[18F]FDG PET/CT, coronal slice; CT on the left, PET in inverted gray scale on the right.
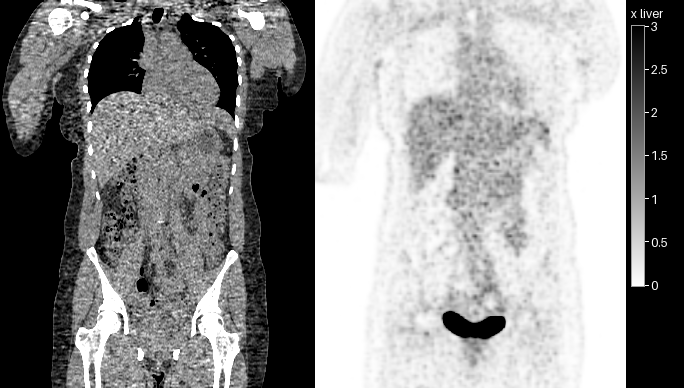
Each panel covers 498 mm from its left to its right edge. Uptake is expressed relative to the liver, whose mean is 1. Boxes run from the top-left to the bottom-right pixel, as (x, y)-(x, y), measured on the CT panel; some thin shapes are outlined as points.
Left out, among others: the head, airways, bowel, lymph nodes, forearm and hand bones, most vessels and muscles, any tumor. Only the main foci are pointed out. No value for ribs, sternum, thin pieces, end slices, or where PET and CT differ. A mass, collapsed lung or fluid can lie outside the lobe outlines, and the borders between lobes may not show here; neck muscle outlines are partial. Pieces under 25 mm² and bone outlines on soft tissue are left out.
The plane lies in the middle of the trunk.
The liver is at (92, 94)-(228, 189), mean uptake on this slice 1.0 times the whole liver's mean. Left lower lobe at (218, 94)-(235, 119). Right lower lobe outline (93, 83) (118, 83) (135, 91) (140, 91) (140, 94) (131, 93) (130, 91) (118, 91) (117, 93) (109, 94) (98, 100) (91, 112) (88, 86): mean uptake 0.2 times the liver's. Right middle lobe, (88, 63)-(143, 90), mean uptake 0.2 times the liver's. The left upper lobe is at (177, 16)-(237, 96), mean uptake 0.2 times the liver's. Right upper lobe (91, 19)-(143, 66): mean uptake 0.2 times the liver's. The pancreas is at (180, 148)-(198, 166), mean uptake 0.7 times the liver's. Stomach, (192, 124)-(221, 160), mean uptake 0.9 times the liver's. Myocardium, outline (191, 66) (202, 66) (209, 70) (217, 82) (219, 94) (210, 106) (192, 109) (191, 107) (183, 106) (175, 99) (177, 92) (183, 100) (194, 105) (204, 104) (213, 99) (214, 89) (211, 79) (202, 71) (188, 71), mean uptake 0.5 times the liver's. Left atrium (156, 61)-(186, 91): mean uptake 0.7 times the liver's. The right atrium is at (143, 72)-(171, 101), mean uptake 1.0 times the liver's. The left ventricle is at (178, 72)-(213, 104), mean uptake 0.9 times the liver's. Right ventricle at (163, 97)-(179, 104). The aorta is at (159, 151)-(173, 189) and (159, 37)-(179, 52), mean uptake 0.9 times the liver's. The left iliac artery is at (164, 240)-(169, 255) and (185, 290)-(187, 293). Right iliac artery: (149, 249)-(156, 263) and (131, 284)-(135, 293). Left external iliac vein: (186, 293)-(190, 302). Right external iliac vein: (130, 294)-(133, 302). Inferior vena cava, (141, 148)-(155, 189), mean uptake 1.0 times the liver's. Pulmonary artery, (168, 45)-(186, 58) and (161, 56)-(165, 58), mean uptake 0.7 times the liver's. Left gluteus medius (227, 261)-(243, 328): mean uptake 0.3 times the liver's. Right gluteus medius, (72, 258)-(93, 330), mean uptake 0.2 times the liver's. Left gluteus minimus (219, 277)-(232, 328): mean uptake 0.3 times the liver's. The right gluteus minimus is at outline (94, 271) (97, 272) (101, 288) (100, 304) (89, 323) (86, 326) (82, 326) (94, 298), mean uptake 0.3 times the liver's. The left iliopsoas is at outline (176, 215) (186, 235) (195, 243) (200, 256) (203, 274) (223, 261) (221, 270) (212, 285) (200, 299) (194, 299) (187, 289) (180, 268) (176, 237) (172, 226), mean uptake 0.2 times the liver's. Right iliopsoas, (98, 225)-(143, 298), mean uptake 0.2 times the liver's. The left ilium and acetabulum are at outline (229, 250) (234, 250) (237, 258) (224, 271) (220, 283) (216, 300) (216, 305) (220, 312) (218, 315) (208, 314) (201, 318) (198, 317) (195, 321) (195, 331) (192, 334) (192, 316) (196, 311) (196, 306) (222, 270), mean uptake 0.5 times the liver's. Left inferior pubic (ischiopubic) ramus: (172, 348)-(179, 359). Right ilium and acetabulum, outline (90, 247) (95, 250) (99, 267) (123, 303) (127, 318) (127, 333) (124, 333) (124, 324) (118, 315) (110, 314) (109, 312) (102, 314) (101, 310) (98, 309) (103, 302) (103, 294) (100, 274) (86, 254) (86, 250), mean uptake 0.5 times the liver's. Right inferior pubic (ischiopubic) ramus: (137, 348)-(143, 359). Right clavicle at (73, 0)-(100, 11). The left femur is at (199, 313)-(238, 387), mean uptake 0.4 times the liver's. Right femur, (75, 312)-(119, 387), mean uptake 0.3 times the liver's. Right humerus, (48, 7)-(71, 34), mean uptake 0.5 times the liver's. The left scapula is at (238, 7)-(263, 30) and (258, 0)-(267, 2), mean uptake 0.5 times the liver's. Right scapula, (60, 0)-(70, 8) and (81, 10)-(87, 19), mean uptake 0.2 times the liver's. The right ribs are at (122, 19)-(132, 25) and (106, 28)-(113, 31) and (94, 42)-(97, 47) and (88, 56)-(91, 62) and (84, 69)-(87, 77) and (84, 85)-(86, 91) and (87, 102)-(90, 110) and (87, 122)-(90, 131) and (88, 145)-(91, 154) and (92, 170)-(94, 178) and (96, 192)-(99, 198). Left ribs at (192, 16)-(203, 21) and (213, 22)-(220, 27) and (229, 35)-(233, 40) and (235, 45)-(239, 52) and (237, 57)-(240, 65) and (238, 76)-(240, 84) and (236, 95)-(239, 106) and (235, 116)-(237, 128) and (234, 139)-(236, 150) and (232, 164)-(234, 173) and (229, 187)-(231, 192).
Further areas of uptake in the abdomen or pelvis: (127, 312)-(189, 339); peak over 3 x liver, where the scale ends.